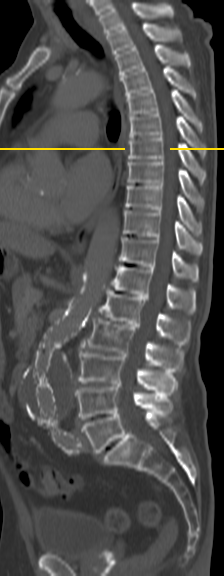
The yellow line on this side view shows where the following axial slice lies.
Level: T7.
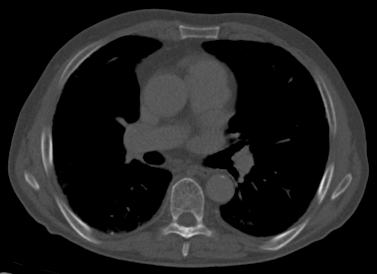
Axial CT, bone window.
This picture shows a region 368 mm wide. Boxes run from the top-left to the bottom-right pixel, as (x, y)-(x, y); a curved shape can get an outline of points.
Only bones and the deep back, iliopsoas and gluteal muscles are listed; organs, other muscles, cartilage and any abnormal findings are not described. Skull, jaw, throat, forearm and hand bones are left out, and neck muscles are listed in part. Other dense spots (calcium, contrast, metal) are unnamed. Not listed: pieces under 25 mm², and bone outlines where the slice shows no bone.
[{"structure": "part of T6", "location": "(183, 242)-(188, 255)"}, {"structure": "T7 vertebra", "location": "(157, 179)-(219, 239)"}, {"structure": "left 5th rib", "location": "outline (317, 79) (322, 80) (333, 105) (336, 120) (334, 135) (327, 119)"}, {"structure": "left 6th rib", "location": "(317, 165)-(333, 204)"}, {"structure": "left 7th rib", "location": "outline (304, 222) (305, 224) (296, 235) (279, 248) (261, 247) (274, 237) (290, 231)"}, {"structure": "right 5th rib", "location": "outline (92, 45) (99, 47) (84, 58) (61, 84) (61, 75) (70, 60) (78, 52)"}, {"structure": "right 6th rib", "location": "(41, 131)-(52, 175)"}, {"structure": "right 7th rib", "location": "outline (57, 199) (85, 223) (91, 229) (89, 235) (100, 242) (89, 241) (80, 235) (67, 221)"}, {"structure": "sternum", "location": "(179, 25)-(219, 38)"}, {"structure": "left scapula", "location": "(331, 174)-(351, 198)"}, {"structure": "right scapula", "location": "(25, 173)-(38, 189)"}, {"structure": "left deep back muscles", "location": "(192, 237)-(236, 255)"}, {"structure": "right deep back muscles", "location": "(140, 236)-(180, 255)"}]